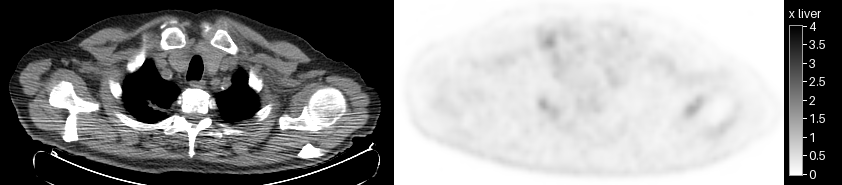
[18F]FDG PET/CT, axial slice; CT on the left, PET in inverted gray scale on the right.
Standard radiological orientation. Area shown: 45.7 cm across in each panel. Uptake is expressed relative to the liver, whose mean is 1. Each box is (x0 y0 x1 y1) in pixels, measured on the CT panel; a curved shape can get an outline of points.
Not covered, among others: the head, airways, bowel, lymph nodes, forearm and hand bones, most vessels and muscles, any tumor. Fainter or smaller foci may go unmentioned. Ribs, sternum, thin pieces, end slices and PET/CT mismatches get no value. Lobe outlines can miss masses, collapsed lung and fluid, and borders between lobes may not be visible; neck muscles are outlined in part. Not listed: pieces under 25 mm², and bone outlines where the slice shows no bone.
The slice passes through the thoracic inlet.
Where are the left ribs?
At (249 74 261 91) and (210 101 214 107) and (256 106 269 120) and (214 122 239 132).
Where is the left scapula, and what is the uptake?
At (279 107 320 130) and (299 143 320 157); mean uptake 0.3 times the liver's.
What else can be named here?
Left humerus: (306 87 345 128); mean uptake 0.2 times the liver's
Vertebrae (parts of three levels): (184 89 207 98) and (182 96 207 113) and (164 117 188 134) and (199 119 209 125) and (185 123 209 156) and (210 131 220 137); mean uptake 0.7 times the liver's
Right deep back muscles: (156 132 186 152); mean uptake 0.3 times the liver's
Left deep back muscles: (197 132 222 154); mean uptake 0.4 times the liver's
Right scapula: (50 83 97 140); mean uptake 0.4 times the liver's
Right thyroid lobe: (174 46 195 71)
Right clavicle: (159 27 185 49); mean uptake 0.6 times the liver's
Sternum: (205 26 211 31)
Left thyroid lobe: (196 43 220 74); mean uptake 0.6 times the liver's
Right ribs: (128 56 143 71) and (111 82 121 97) and (119 114 175 129)
Left upper lobe: (218 71 256 121); mean uptake 0.2 times the liver's
Right upper lobe: (123 61 178 123); mean uptake 0.3 times the liver's
Left clavicle: (211 29 238 53); mean uptake 0.5 times the liver's
Right humerus: (51 81 66 91)